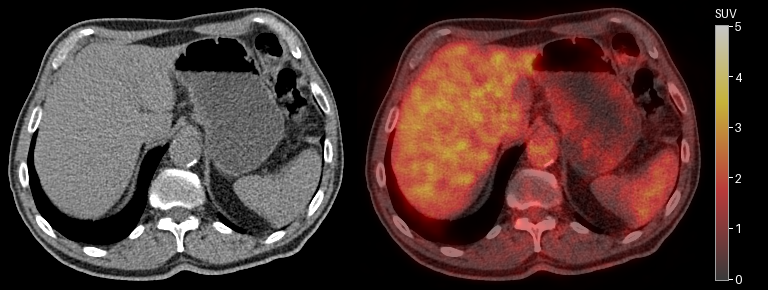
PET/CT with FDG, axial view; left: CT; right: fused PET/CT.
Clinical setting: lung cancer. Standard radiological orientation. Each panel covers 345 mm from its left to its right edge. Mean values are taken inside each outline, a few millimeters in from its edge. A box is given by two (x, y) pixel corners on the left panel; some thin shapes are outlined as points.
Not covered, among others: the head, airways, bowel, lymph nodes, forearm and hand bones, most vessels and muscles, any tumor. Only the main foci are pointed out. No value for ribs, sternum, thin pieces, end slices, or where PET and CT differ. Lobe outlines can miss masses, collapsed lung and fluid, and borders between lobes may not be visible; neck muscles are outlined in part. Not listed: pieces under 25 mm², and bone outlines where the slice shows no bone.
Lower chest and upper abdomen.
[{"structure": "liver", "location": "(34, 42)-(185, 218)", "uptake": "SUVmean 2.3"}, {"structure": "right lower lobe", "location": "outline (32, 139) (31, 164) (43, 197) (64, 218) (92, 224) (108, 221) (128, 208) (140, 191) (146, 159) (154, 150) (165, 147) (148, 182) (144, 208) (133, 229) (119, 240) (108, 243) (72, 240) (55, 229) (37, 208) (32, 194) (28, 168)", "uptake": "SUVmean 0.4, well below the liver"}, {"structure": "spleen", "location": "(234, 149)-(321, 225)", "uptake": "SUVmean 1.6, below the liver"}, {"structure": "stomach", "location": "(172, 38)-(284, 175)", "uptake": "SUVmean 0.9, well below the liver"}, {"structure": "aorta", "location": "(169, 135)-(200, 166)", "uptake": "SUVmean 2.1, similar to the liver"}, {"structure": "inferior vena cava", "location": "(141, 130)-(154, 138)"}, {"structure": "left deep back muscles", "location": "(186, 229)-(251, 260)", "uptake": "SUVmean 0.8"}, {"structure": "right deep back muscles", "location": "(114, 232)-(174, 265)", "uptake": "SUVmean 0.8"}, {"structure": "vertebrae (parts of two levels)", "location": "(168, 170)-(199, 186) and (152, 199)-(174, 208) and (191, 216)-(197, 226) and (160, 218)-(168, 223) and outline (165, 221) (173, 222) (177, 226) (181, 222) (193, 222) (194, 228) (188, 229) (182, 235) (182, 251) (178, 251) (177, 238) (170, 229) (158, 228) (158, 224)"}, {"structure": "right ribs", "location": "(29, 107)-(40, 131) and (20, 162)-(28, 184) and (37, 215)-(54, 237) and (129, 226)-(143, 238) and (83, 247)-(105, 255)"}, {"structure": "left ribs", "location": "(312, 84)-(328, 112) and (325, 139)-(331, 161) and (309, 190)-(322, 214) and (214, 222)-(231, 232) and (266, 230)-(284, 241)"}]